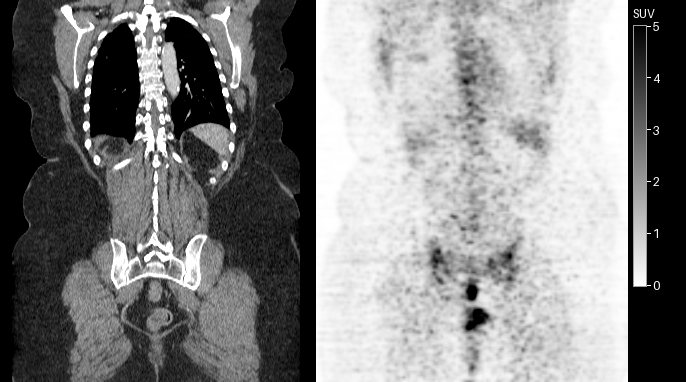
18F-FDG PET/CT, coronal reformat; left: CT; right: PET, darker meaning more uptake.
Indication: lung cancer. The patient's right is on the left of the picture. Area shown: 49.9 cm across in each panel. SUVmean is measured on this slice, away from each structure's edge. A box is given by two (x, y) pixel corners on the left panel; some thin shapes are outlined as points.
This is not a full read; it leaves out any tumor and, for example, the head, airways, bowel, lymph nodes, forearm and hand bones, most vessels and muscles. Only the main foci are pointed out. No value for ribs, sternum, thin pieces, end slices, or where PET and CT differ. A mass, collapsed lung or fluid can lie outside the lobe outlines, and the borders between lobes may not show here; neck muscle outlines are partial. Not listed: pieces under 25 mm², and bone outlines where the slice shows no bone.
The plane lies in the back part of the trunk.
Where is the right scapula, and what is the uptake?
Outline (63, 6) (70, 7) (72, 18) (79, 28) (88, 28) (92, 24) (92, 29) (81, 34) (76, 47) (76, 87) (74, 85) (74, 51) (77, 32) (70, 22) (66, 20) (61, 10); mean SUV 1.4.
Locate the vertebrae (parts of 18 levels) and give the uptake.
At (144, 0)-(152, 3) and (143, 6)-(156, 14) and (129, 11)-(146, 23) and (151, 11)-(164, 23) and (136, 24)-(145, 31) and (154, 24)-(158, 31) and (141, 36)-(144, 48) and (152, 37)-(156, 48) and (140, 49)-(157, 61) and (141, 62)-(158, 74) and (143, 75)-(160, 87) and (145, 88)-(162, 100) and (145, 101)-(150, 109) and (157, 101)-(162, 111) and (143, 114)-(150, 130) and (159, 114)-(164, 124) and (143, 127)-(153, 151) and (157, 127)-(165, 151) and (162, 148)-(166, 156) and (144, 150)-(148, 156) and (153, 155)-(159, 166) and (154, 170)-(156, 183) and (152, 185)-(156, 197) and (153, 200)-(156, 214) and (153, 215)-(156, 231) and outline (153, 232) (156, 236) (157, 241) (161, 245) (163, 245) (164, 247) (168, 243) (167, 250) (165, 252) (160, 246) (154, 244) (153, 242) (149, 242) (148, 244); mean SUV 2.6.
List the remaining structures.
Aorta: (161, 43)-(179, 98); mean SUV 2.0
Left scapula: outline (227, 6) (229, 7) (229, 12) (226, 19) (226, 29) (232, 44) (238, 47) (240, 54) (240, 70) (236, 87) (231, 87) (230, 85) (233, 60) (224, 24) (220, 20) (213, 18) (215, 13) (221, 13); mean SUV 1.5
Right iliac bone: (110, 238)-(126, 287); mean SUV 2.8
Left gluteus maximus: (185, 270)-(254, 381); mean SUV 0.9
Upper lobe of the right lung: (97, 24)-(135, 57); mean SUV 0.7
Upper lobe of the left lung: (165, 17)-(213, 66); mean SUV 0.8
Left paraspinal muscles: (159, 159)-(196, 242) and (155, 0)-(163, 8); mean SUV 1.2
Lower lobe of the right lung: (90, 52)-(138, 141); mean SUV 0.8
Left gluteus medius: (200, 240)-(224, 285); mean SUV 1.0
Right gluteus medius: (94, 240)-(111, 272); mean SUV 1.1
Lower lobe of the left lung: (171, 51)-(229, 138); mean SUV 0.9
Spleen: (190, 124)-(227, 154); mean SUV 2.2
Right paraspinal muscles: (110, 148)-(152, 248) and (127, 0)-(142, 12); mean SUV 1.1
Left ribs: outline (166, 11) (174, 11) (178, 15) (182, 15) (183, 17) (187, 15) (193, 21) (196, 22) (196, 25) (194, 25) (190, 21) (185, 20) (184, 18) (181, 18) (180, 16) (166, 16) and (161, 24)-(165, 29) and (202, 34)-(209, 40) and (157, 36)-(160, 40) and (210, 47)-(215, 55) and (158, 47)-(159, 51) and (214, 62)-(220, 68) and (219, 75)-(225, 81) and (222, 88)-(228, 96) and (163, 97)-(166, 106) and (226, 105)-(231, 113) and (165, 114)-(169, 121) and (230, 124)-(234, 134) and (167, 133)-(172, 138) and (230, 142)-(232, 153) and (173, 154)-(179, 162) and (222, 161)-(227, 169) and (210, 178)-(215, 183)
Sacrum: (126, 251)-(184, 284); mean SUV 2.5
Left iliac bone: (183, 234)-(206, 289); mean SUV 2.7
Right gluteus maximus: (63, 258)-(128, 381); mean SUV 0.9
Right ribs: (112, 13)-(127, 21) and (129, 24)-(134, 29) and (98, 32)-(105, 40) and (135, 34)-(139, 42) and (91, 47)-(95, 55) and (137, 47)-(139, 53) and (137, 58)-(139, 66) and (88, 60)-(92, 68) and (85, 75)-(90, 83) and (139, 75)-(141, 80) and (140, 84)-(143, 93) and (84, 88)-(90, 96) and (140, 99)-(144, 106) and (83, 105)-(88, 111) and (136, 114)-(142, 123) and (83, 122)-(88, 130) and (135, 131)-(141, 139) and (85, 140)-(90, 149) and (94, 155)-(99, 164) and (115, 159)-(128, 168)
Further areas of uptake in the abdomen or pelvis: (150, 309)-(170, 329) and (151, 285)-(160, 299); highest among them: peak above the display maximum of SUV 5.